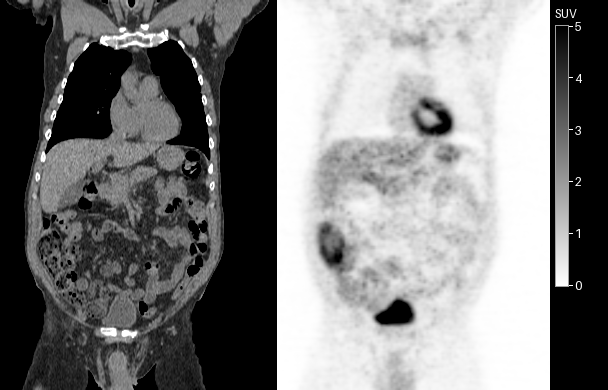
FDG PET/CT, coronal view; CT on the left, PET in inverted gray scale on the right.
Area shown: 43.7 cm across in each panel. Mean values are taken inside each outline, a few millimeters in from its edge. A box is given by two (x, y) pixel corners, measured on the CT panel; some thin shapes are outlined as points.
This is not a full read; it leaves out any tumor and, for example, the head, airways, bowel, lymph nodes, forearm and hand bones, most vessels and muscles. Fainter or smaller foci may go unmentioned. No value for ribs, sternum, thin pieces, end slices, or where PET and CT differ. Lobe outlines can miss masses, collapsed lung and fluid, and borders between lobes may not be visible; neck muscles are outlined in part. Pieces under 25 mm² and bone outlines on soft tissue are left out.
The plane lies in the middle of the trunk.
On this slice:
Urinary bladder: (102, 296)-(135, 325); peak above SUV 5, the top of the scale
Gallbladder: (58, 182)-(81, 207); SUVmean 1.0
Liver: (39, 139)-(158, 213); SUVmean 1.8
Left lower lobe: (168, 129)-(208, 156); SUVmean 0.2
Right lower lobe: (46, 126)-(110, 149); SUVmean 0.3
Right middle lobe: (53, 90)-(114, 130); SUVmean 0.3
Left upper lobe: (148, 41)-(205, 136); SUVmean 0.3
Right upper lobe: (65, 43)-(130, 91); SUVmean 0.3
Pancreas: outline (139, 165) (154, 167) (157, 171) (146, 179) (140, 179) (132, 183) (128, 181) (123, 200) (118, 205) (112, 205) (104, 194) (107, 184) (111, 180) (125, 180) (124, 174) (128, 178) (129, 172); SUVmean 1.7
Stomach: (156, 144)-(184, 170); SUVmean 2.1
Myocardium: outline (154, 97) (170, 103) (179, 118) (179, 130) (172, 140) (149, 141) (142, 138) (140, 114) (143, 116) (143, 126) (151, 137) (166, 137) (173, 132) (173, 127) (175, 126) (175, 120) (165, 106) (151, 106) (149, 104) (149, 99); SUVmean 2.2
Right atrium: (107, 90)-(139, 136); SUVmean 1.1
Left ventricle: (140, 103)-(174, 136); SUVmean 3.8
Aorta: (120, 69)-(141, 104); SUVmean 1.2
Inferior vena cava: (109, 129)-(125, 141); SUVmean 1.2
Portal and splenic vein: (92, 161)-(102, 171) and (110, 174)-(125, 179)
Main pulmonary artery: (140, 75)-(158, 98); SUVmean 1.1
Left pubic bone near the pubic tubercle: (122, 330)-(136, 336)
Right pubic bone near the pubic tubercle: (100, 326)-(115, 335)
Left clavicle: (141, 24)-(147, 31)
Right clavicle: (119, 28)-(124, 33)
Sternum: (118, 30)-(148, 46)
Right ribs: (100, 36)-(109, 46) and (83, 43)-(87, 50) and (69, 64)-(73, 70) and (62, 79)-(66, 87) and (58, 96)-(62, 102) and (51, 111)-(55, 119) and (46, 129)-(50, 140) and (41, 152)-(44, 160) and (35, 172)-(38, 179)
Left ribs: (157, 30)-(167, 44) and (178, 41)-(183, 48) and (191, 58)-(195, 66) and (198, 75)-(202, 85) and (202, 96)-(205, 104) and (206, 116)-(210, 125) and (208, 139)-(212, 147) and (208, 163)-(211, 171) and (210, 182)-(213, 188)
There is also increased uptake at (45, 246)-(64, 263) (peak above SUV 5, the top of the scale), outside the named organs.